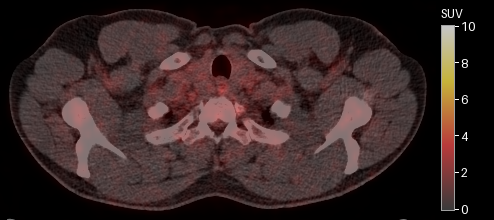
18F-FDG PET/CT, transverse slice; PET fused with CT.
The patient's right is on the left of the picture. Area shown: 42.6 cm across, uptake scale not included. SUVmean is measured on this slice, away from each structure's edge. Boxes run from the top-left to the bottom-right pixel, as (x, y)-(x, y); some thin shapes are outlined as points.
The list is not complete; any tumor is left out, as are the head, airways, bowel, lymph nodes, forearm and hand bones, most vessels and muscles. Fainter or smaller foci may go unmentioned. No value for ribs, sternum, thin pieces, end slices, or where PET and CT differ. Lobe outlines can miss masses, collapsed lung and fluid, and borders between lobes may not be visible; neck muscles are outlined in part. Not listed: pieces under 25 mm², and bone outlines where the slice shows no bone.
The slice passes through the thoracic inlet.
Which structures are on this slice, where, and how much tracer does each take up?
[{"structure": "left lobe of the thyroid", "location": "(225, 51)-(244, 84)"}, {"structure": "right lobe of the thyroid", "location": "(199, 51)-(215, 85)"}, {"structure": "left paraspinal muscles", "location": "(222, 141)-(252, 171)", "uptake": "mean SUV 0.9"}, {"structure": "right paraspinal muscles", "location": "(181, 139)-(212, 167)", "uptake": "mean SUV 0.8"}, {"structure": "left clavicle", "location": "(247, 50)-(276, 68)", "uptake": "mean SUV 0.6"}, {"structure": "right clavicle", "location": "(159, 52)-(189, 69)", "uptake": "mean SUV 1.0"}, {"structure": "left humerus", "location": "(352, 90)-(373, 113)"}, {"structure": "right humerus", "location": "(65, 97)-(76, 104)"}, {"structure": "left scapula", "location": "outline (350, 97) (365, 105) (370, 117) (351, 133) (359, 148) (358, 165) (346, 173) (347, 151) (341, 141) (334, 141) (317, 152) (326, 141) (325, 133) (339, 120)", "uptake": "mean SUV 0.9"}, {"structure": "right scapula", "location": "outline (77, 98) (86, 103) (93, 120) (105, 132) (107, 141) (126, 157) (124, 162) (119, 161) (122, 158) (113, 151) (93, 146) (87, 155) (87, 177) (77, 173) (75, 149) (80, 132) (62, 117) (63, 107)", "uptake": "mean SUV 0.9"}, {"structure": "vertebrae (parts of two levels)", "location": "(201, 98)-(235, 120) and (182, 118)-(210, 144) and (224, 122)-(250, 144)", "uptake": "mean SUV 1.4"}, {"structure": "right ribs", "location": "(150, 104)-(167, 118) and outline (197, 111) (196, 119) (181, 136) (164, 143) (148, 140) (147, 135) (150, 133) (166, 130)"}, {"structure": "left ribs", "location": "(271, 102)-(289, 117) and (243, 118)-(287, 143)"}]